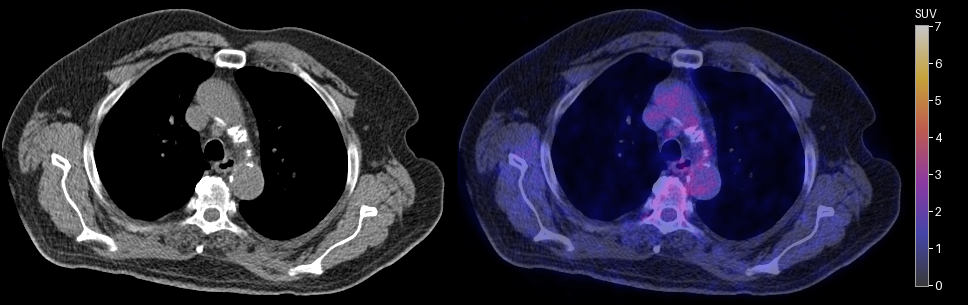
FDG PET/CT, axial view; CT on the left, PET fused with CT on the right.
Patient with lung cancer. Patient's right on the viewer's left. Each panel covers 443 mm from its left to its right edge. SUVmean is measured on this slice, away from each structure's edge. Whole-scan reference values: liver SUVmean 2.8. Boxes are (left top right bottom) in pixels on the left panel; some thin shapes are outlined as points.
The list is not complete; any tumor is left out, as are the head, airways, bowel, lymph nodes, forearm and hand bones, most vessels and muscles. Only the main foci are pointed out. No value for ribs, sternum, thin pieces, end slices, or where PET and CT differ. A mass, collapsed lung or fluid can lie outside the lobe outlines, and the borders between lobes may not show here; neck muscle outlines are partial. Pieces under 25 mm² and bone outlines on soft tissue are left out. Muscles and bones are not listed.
Chest.
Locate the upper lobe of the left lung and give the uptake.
At (237 67 346 227); mean SUV 0.5, well below the liver.
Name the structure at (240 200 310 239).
Lower lobe of the left lung, mean SUV 0.5, well below the liver.
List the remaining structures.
Aorta: (197 80 242 125) and (231 161 263 199); mean SUV 2.0, below the liver
Upper lobe of the right lung: (95 54 213 219); mean SUV 0.5, well below the liver